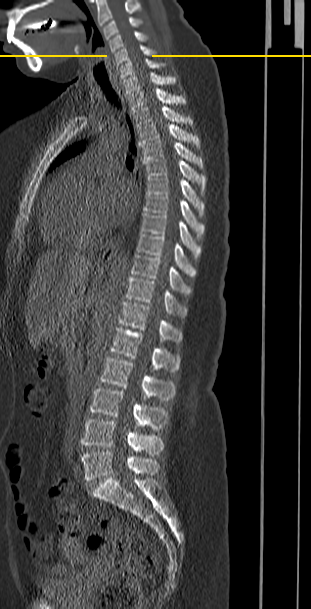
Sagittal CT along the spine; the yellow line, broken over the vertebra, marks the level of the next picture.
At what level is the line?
Level: C5.
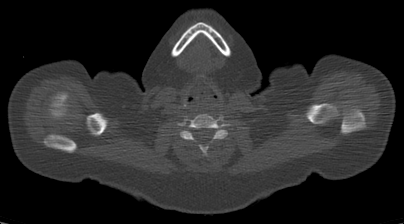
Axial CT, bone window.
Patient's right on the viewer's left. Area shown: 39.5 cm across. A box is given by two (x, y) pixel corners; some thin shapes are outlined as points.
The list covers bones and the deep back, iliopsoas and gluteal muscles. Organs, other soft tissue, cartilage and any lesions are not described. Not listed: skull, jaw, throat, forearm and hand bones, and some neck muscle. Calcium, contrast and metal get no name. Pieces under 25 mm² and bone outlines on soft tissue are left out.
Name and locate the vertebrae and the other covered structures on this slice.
On this slice:
C5 vertebra: (190, 113)-(229, 128) and (180, 130)-(193, 139) and (214, 133)-(226, 139) and (201, 147)-(206, 154)
Part of C6: (217, 130)-(226, 134)
Left clavicle: (305, 104)-(337, 123)
Right clavicle: (82, 113)-(108, 134)
Right humerus: (48, 92)-(70, 123)
Left scapula: (339, 100)-(364, 134)
Right scapula: (46, 121)-(76, 152)
Left deep back muscles (part): (210, 143)-(231, 163)
Right deep back muscles (part): (175, 144)-(196, 162)